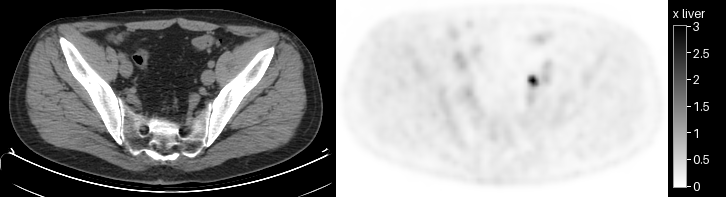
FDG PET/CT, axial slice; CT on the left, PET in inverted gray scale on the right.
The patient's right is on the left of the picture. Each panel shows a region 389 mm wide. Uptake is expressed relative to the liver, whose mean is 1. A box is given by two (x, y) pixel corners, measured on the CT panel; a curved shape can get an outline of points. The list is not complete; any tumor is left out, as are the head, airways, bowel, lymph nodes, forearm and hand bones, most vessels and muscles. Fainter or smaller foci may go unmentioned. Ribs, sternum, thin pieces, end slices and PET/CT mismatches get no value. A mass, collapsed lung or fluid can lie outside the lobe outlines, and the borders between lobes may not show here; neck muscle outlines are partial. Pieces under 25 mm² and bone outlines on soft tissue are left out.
Pelvis.
On this slice:
- Left iliac artery: (207, 61)-(213, 67)
- Right iliac artery: (118, 53)-(125, 61)
- Left iliac vein: (201, 70)-(214, 85)
- Right iliac vein: (120, 61)-(132, 77)
- Left deep back muscles: (179, 159)-(186, 164)
- Right deep back muscles: (135, 153)-(154, 164)
- Left gluteus maximus: (201, 120)-(294, 166); mean uptake 0.2 times the liver's
- Right gluteus maximus: outline (35, 110) (58, 116) (114, 143) (126, 156) (129, 164) (122, 166) (92, 153) (51, 142) (36, 127) (32, 118) (32, 111); mean uptake 0.2 times the liver's
- Left gluteus medius: (235, 55)-(302, 126); mean uptake 0.2 times the liver's
- Right gluteus medius: (28, 47)-(98, 124); mean uptake 0.3 times the liver's
- Left gluteus minimus: outline (283, 49) (290, 54) (274, 81) (257, 96) (245, 100) (246, 94) (266, 73) (276, 53); mean uptake 0.2 times the liver's
- Right gluteus minimus: outline (50, 40) (56, 44) (68, 69) (86, 91) (89, 98) (87, 102) (57, 74) (46, 48); mean uptake 0.3 times the liver's
- Left iliopsoas: (213, 34)-(272, 83); mean uptake 0.2 times the liver's
- Right iliopsoas: (62, 28)-(118, 80); mean uptake 0.3 times the liver's
- Left ilium: outline (270, 48) (273, 53) (262, 76) (242, 97) (214, 140) (206, 145) (214, 101) (258, 54); mean uptake 0.3 times the liver's
- Right ilium: outline (61, 38) (73, 46) (112, 91) (120, 117) (118, 141) (109, 132) (87, 90) (70, 70) (60, 43); mean uptake 0.5 times the liver's
- Sacrum: (119, 101)-(210, 160); mean uptake 0.3 times the liver's
Further areas of uptake in the abdomen or pelvis: (193, 77)-(199, 83); peak above 3 times the liver's mean, the top of the scale.